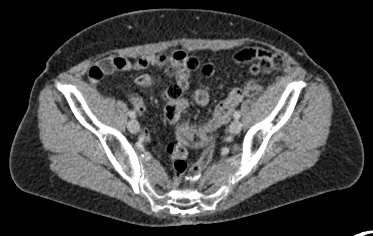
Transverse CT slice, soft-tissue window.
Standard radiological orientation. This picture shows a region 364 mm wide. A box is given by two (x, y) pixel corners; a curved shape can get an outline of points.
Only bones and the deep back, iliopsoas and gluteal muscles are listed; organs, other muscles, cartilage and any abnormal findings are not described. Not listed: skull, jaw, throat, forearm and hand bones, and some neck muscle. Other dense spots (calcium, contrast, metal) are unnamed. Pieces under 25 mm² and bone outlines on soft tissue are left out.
Pelvic level.
Left ilium at outline (293, 82) (305, 84) (298, 91) (288, 118) (269, 136) (265, 149) (251, 169) (232, 183) (233, 178) (238, 178) (236, 173) (241, 166) (245, 134) (269, 115) (287, 85). Right ilium at outline (58, 84) (77, 88) (89, 109) (126, 139) (140, 167) (137, 186) (122, 177) (98, 136) (78, 120). Sacrum: (139, 174)-(228, 214). Left gluteus maximus at outline (287, 151) (314, 151) (317, 157) (311, 166) (279, 178) (237, 203) (222, 204) (225, 198). The right gluteus maximus is at outline (52, 154) (75, 154) (103, 168) (148, 202) (149, 210) (138, 209) (114, 195) (62, 177) (50, 164). The left gluteus medius is at (269, 91)-(329, 155). Right gluteus medius: (39, 99)-(108, 163). The left gluteus minimus is at outline (307, 87) (317, 90) (314, 97) (298, 120) (275, 137) (273, 134) (289, 118) (299, 94). The right gluteus minimus is at outline (53, 90) (63, 96) (69, 109) (92, 133) (95, 140) (65, 120) (58, 104) (50, 95). Left iliopsoas at outline (289, 71) (297, 71) (300, 74) (298, 80) (286, 85) (265, 117) (255, 124) (245, 123) (239, 112) (242, 102) (257, 98) (273, 81). The right iliopsoas is at (67, 78)-(126, 129).